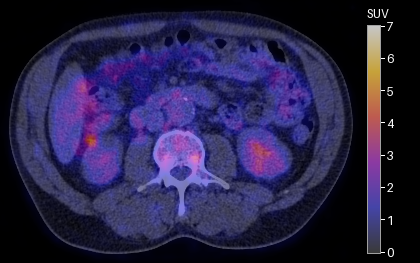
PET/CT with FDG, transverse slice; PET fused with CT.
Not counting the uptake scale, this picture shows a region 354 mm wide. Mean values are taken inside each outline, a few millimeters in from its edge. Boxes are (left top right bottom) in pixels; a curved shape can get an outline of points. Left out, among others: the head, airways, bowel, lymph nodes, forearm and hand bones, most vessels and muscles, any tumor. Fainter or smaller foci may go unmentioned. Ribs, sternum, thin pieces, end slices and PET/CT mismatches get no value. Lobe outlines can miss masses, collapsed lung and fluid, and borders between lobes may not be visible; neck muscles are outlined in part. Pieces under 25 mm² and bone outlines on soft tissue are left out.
Abdominal level.
| Structure | Location | Uptake |
|---|---|---|
| left kidney | (237 129 292 177) | SUVmean 2.2 |
| right kidney | (82 136 122 181) | SUVmean 1.8 |
| liver | (48 62 85 163) | SUVmean 1.6 |
| aorta | (166 99 195 124) | SUVmean 1.7 |
| inferior vena cava | (146 112 162 131) | - |
| left deep back muscles | (188 189 253 232) | SUVmean 0.6 |
| right deep back muscles | (108 190 176 235) | SUVmean 0.7 |
| left psoas | (205 135 235 175) | SUVmean 0.6 |
| right psoas | (125 136 150 180) | SUVmean 0.8 |
| vertebra | outline 174,130 195,135 204,150 202,166 205,171 229,185 229,188 223,188 216,181 207,184 190,181 182,193 182,214 179,214 179,189 175,184 166,186 160,180 139,189 159,175 160,167 153,155 154,145 160,136 | SUVmean 2.2 |
Increased uptake in or close to the right kidney lies at (87 137 94 143); peak SUV 5.0 in this picture.